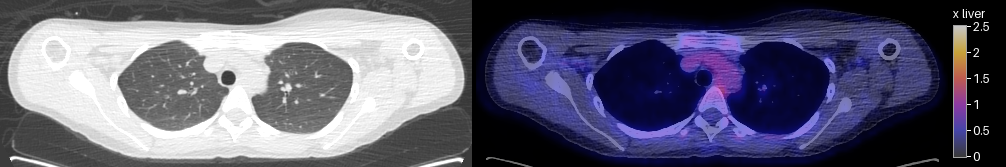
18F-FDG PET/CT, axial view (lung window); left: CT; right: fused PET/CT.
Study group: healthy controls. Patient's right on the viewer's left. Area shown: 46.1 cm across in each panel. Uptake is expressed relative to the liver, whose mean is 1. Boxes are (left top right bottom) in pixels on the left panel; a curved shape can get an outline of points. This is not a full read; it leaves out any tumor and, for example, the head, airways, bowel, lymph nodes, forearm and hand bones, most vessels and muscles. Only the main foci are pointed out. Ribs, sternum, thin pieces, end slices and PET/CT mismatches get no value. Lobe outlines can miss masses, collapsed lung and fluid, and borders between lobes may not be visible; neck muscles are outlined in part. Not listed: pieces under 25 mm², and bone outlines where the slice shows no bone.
The slice passes through the chest.
| Structure | Location | Uptake |
|---|---|---|
| lower lobe of the left lung | (259 114 328 132) | - |
| lower lobe of the right lung | (156 121 193 129) | - |
| upper lobe of the left lung | (253 44 351 120) | about 0.2 x liver |
| upper lobe of the right lung | (119 42 227 124) | about 0.2 x liver |
| left paraspinal muscles | (239 131 268 147) | about 0.4 x liver |
| right paraspinal muscles | (202 130 231 145) | about 0.4 x liver |
| left humerus | (402 38 424 59) | about 0.2 x liver |
| right humerus | (41 36 70 70) | about 0.2 x liver |
| left scapula | outline 369,97 374,99 374,107 359,116 336,141 325,148 326,144 332,142 348,126 | - |
| right scapula | outline 75,71 79,71 90,83 105,115 116,126 135,137 146,149 111,124 94,101 72,85 69,77 | about 0.4 x liver |
| sternum | (206 32 263 49) | - |
| vertebrae (parts of two levels) | (222 86 251 113) and (219 116 231 124) and (241 117 251 125) and (219 122 251 141) and (205 128 212 135) and (256 128 268 136) | about 0.7 x liver |
| right ribs | (132 45 147 59) and (110 74 117 88) and (118 97 127 115) and outline 216,115 218,115 203,131 171,138 155,136 141,124 167,133 177,133 | - |
| left ribs | (309 39 325 47) and (349 59 358 72) and (352 83 358 101) and (251 112 278 134) and (309 113 341 138) | - |